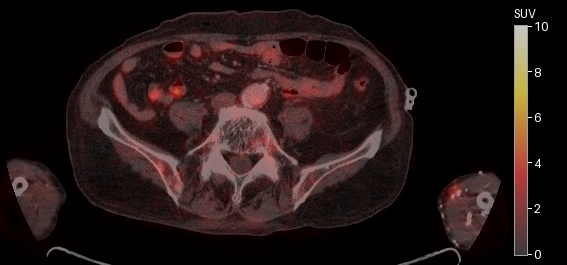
PET/CT with FDG, transverse slice; fused image.
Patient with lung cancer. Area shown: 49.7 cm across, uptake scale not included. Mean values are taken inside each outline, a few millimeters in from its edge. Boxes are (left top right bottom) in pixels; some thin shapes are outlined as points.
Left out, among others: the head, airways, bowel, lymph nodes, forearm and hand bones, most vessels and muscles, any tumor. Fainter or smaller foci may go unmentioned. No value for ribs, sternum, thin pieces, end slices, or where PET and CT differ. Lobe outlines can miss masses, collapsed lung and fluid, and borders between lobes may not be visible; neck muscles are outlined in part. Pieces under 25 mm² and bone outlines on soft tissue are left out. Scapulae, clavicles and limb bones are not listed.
Lower abdomen, at the iliac crests.
Structures:
- Aorta: (241 84 267 104); SUVmean about 1.9
- Inferior vena cava: (212 93 234 107); SUVmean about 1.3
- Left deep back muscles: (244 187 288 221); SUVmean about 0.6
- Right deep back muscles: (186 176 230 218); SUVmean about 0.8
- Left gluteus medius: outline 361,159 365,159 367,164 353,178 320,192 315,190 324,177
- Right gluteus medius: outline 112,142 136,151 150,162 159,174 159,186 121,161 112,150; SUVmean about 0.8
- Left psoas: (280 107 311 138); SUVmean about 0.9
- Right psoas: (171 102 203 130); SUVmean about 0.9
- Left hip bone: outline 375,130 382,132 379,147 373,155 363,156 326,173 294,209 292,188 300,181 303,168 347,156 364,144; SUVmean about 0.9
- Right hip bone: outline 101,107 113,113 120,129 134,141 155,153 176,159 176,170 182,182 177,204 167,192 157,168 145,156 98,127; SUVmean about 1.1
- Vertebra: outline 232,107 263,114 277,146 296,162 272,164 270,169 276,180 263,173 244,184 239,203 232,200 235,187 227,176 212,170 207,180 203,180 211,159 189,153 217,127 221,110; SUVmean about 1.1